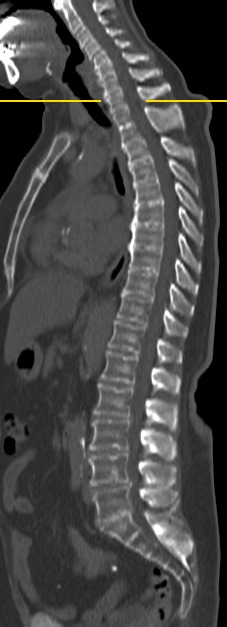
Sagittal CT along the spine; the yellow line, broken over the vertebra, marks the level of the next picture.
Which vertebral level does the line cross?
The line crosses the T1 vertebral body.
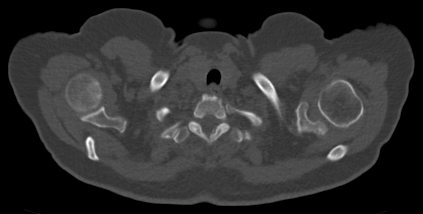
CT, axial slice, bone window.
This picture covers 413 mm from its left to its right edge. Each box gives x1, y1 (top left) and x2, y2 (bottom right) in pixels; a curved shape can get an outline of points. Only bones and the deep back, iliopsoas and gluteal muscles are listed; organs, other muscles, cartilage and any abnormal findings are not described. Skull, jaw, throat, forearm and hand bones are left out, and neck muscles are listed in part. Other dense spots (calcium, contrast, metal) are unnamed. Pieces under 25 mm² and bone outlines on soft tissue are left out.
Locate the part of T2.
At x1=174 y1=127 x2=188 y2=143 and x1=231 y1=128 x2=242 y2=141.
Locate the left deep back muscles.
At x1=215 y1=137 x2=239 y2=163.
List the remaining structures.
Left 1st rib: x1=229 y1=107 x2=261 y2=126
Left 2nd rib: x1=242 y1=131 x2=251 y2=138
T1 vertebra: x1=194 y1=94 x2=225 y2=119 and x1=189 y1=122 x2=228 y2=144
Right 2nd rib: x1=160 y1=122 x2=180 y2=137
Right scapula: x1=78 y1=104 x2=126 y2=131 and x1=85 y1=136 x2=98 y2=160
Right humerus: x1=65 y1=73 x2=102 y2=114
Right 1st rib: x1=156 y1=108 x2=169 y2=121
Left humerus: x1=317 y1=78 x2=363 y2=128
Left clavicle: outline 255,72 264,75 272,84 280,105 280,113 254,80 252,74
Right clavicle: x1=150 y1=70 x2=169 y2=94
Right deep back muscles: x1=175 y1=137 x2=204 y2=161
Left scapula: x1=294 y1=104 x2=332 y2=135 and x1=327 y1=145 x2=348 y2=160